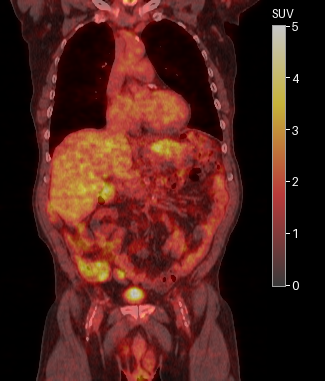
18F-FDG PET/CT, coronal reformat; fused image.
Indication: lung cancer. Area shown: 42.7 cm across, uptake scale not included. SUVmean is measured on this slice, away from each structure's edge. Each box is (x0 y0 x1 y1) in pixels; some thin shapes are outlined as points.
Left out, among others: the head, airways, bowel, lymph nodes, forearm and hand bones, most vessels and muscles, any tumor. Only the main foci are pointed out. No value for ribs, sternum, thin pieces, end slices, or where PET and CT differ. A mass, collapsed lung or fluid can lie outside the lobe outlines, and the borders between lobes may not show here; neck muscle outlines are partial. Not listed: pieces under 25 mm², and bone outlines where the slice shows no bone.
The plane lies in the middle of the trunk.
[{"structure": "urinary bladder", "location": "(123 287 142 303)", "uptake": "peak above SUV 5, the top of the scale"}, {"structure": "liver", "location": "(49 128 131 226)", "uptake": "SUVmean 2.6"}, {"structure": "left lower lobe", "location": "(188 90 221 138)", "uptake": "SUVmean 0.3"}, {"structure": "right lower lobe", "location": "outline 82,113 103,116 103,125 101,127 79,127 78,129 69,130 53,146 50,155 49,137 52,122 66,118 71,114", "uptake": "SUVmean 0.3"}, {"structure": "right middle lobe", "location": "(51 79 106 121)", "uptake": "SUVmean 0.4"}, {"structure": "left upper lobe", "location": "(142 21 209 102)", "uptake": "SUVmean 0.3"}, {"structure": "right upper lobe", "location": "(57 23 113 85)", "uptake": "SUVmean 0.4"}, {"structure": "pancreas", "location": "(121 178 143 198) and (151 163 165 170)", "uptake": "SUVmean 1.6"}, {"structure": "stomach", "location": "(142 139 192 166)", "uptake": "SUVmean 2.5; in or next to it: peak SUV 4.1 in this picture"}, {"structure": "left thyroid lobe", "location": "(128 17 135 23)"}, {"structure": "right thyroid lobe", "location": "(126 17 128 23)"}, {"structure": "myocardium", "location": "outline 157,90 174,90 187,101 190,111 189,117 183,127 175,132 154,132 144,125 144,120 146,120 149,124 158,128 171,128 178,124 181,119 183,111 179,101 170,95 153,97 152,94", "uptake": "SUVmean 1.6"}, {"structure": "left atrium", "location": "(138 105 147 115)"}, {"structure": "right atrium", "location": "(106 103 136 127) and (108 88 115 95)", "uptake": "SUVmean 2.1"}, {"structure": "left ventricle", "location": "(143 96 182 127)", "uptake": "SUVmean 2.3"}, {"structure": "aorta", "location": "(124 41 145 72) and (129 84 143 97)", "uptake": "SUVmean 2.0"}, {"structure": "left femoral artery", "location": "(177 295 189 324)"}, {"structure": "right femoral artery", "location": "(85 300 96 329)"}, {"structure": "left femoral vein", "location": "(174 304 180 318)"}, {"structure": "right femoral vein", "location": "(93 306 101 324)"}, {"structure": "inferior vena cava", "location": "(104 118 124 140)", "uptake": "SUVmean 2.1"}, {"structure": "portal and splenic vein", "location": "(108 171 125 177) and (130 171 139 177) and (146 171 152 174)"}, {"structure": "pulmonary artery", "location": "(132 60 153 80)", "uptake": "SUVmean 1.8"}, {"structure": "left iliopsoas", "location": "(194 291 206 314)"}, {"structure": "right iliopsoas", "location": "(68 297 79 312)"}, {"structure": "left pubic bone near the pubic tubercle", "location": "(139 304 153 318)", "uptake": "SUVmean 1.7"}, {"structure": "right pubic bone near the pubic tubercle", "location": "(120 306 136 318)", "uptake": "SUVmean 1.5"}, {"structure": "left clavicle", "location": "(139 0 159 16)", "uptake": "SUVmean 0.9"}, {"structure": "right clavicle", "location": "(93 0 109 10) and (113 9 117 16)"}, {"structure": "right ribs", "location": "(91 15 103 23) and (75 24 82 29) and (61 39 65 48) and (55 58 58 65) and (53 75 56 82) and (50 90 54 98) and (47 107 51 117) and (44 130 48 138) and (46 152 49 160)"}, {"structure": "left ribs", "location": "(153 13 168 20) and (177 23 185 29) and (194 36 198 42) and (201 51 206 59) and (208 68 211 76) and (210 83 215 91) and (214 99 219 110) and (220 120 223 129) and (222 143 225 151) and (228 173 231 179)"}]
Further areas of uptake in the abdomen or pelvis: (104 188 107 192), (101 272 103 277) and (98 263 99 266); brightest of these: peak SUV 4.3 in this picture.